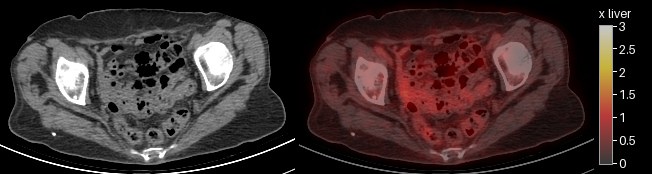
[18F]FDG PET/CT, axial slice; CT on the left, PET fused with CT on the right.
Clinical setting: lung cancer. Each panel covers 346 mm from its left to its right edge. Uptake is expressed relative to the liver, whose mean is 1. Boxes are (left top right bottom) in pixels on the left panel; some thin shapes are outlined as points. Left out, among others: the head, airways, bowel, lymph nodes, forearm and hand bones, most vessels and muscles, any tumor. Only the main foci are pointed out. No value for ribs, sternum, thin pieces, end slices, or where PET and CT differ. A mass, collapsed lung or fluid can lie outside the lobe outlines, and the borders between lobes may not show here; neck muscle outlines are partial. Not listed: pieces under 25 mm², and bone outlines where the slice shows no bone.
Pelvic level.
[{"structure": "left external iliac or femoral artery", "location": "(193 33 200 40)"}, {"structure": "right external iliac or femoral artery", "location": "(77 47 84 53)"}, {"structure": "left external iliac or femoral vein", "location": "(188 39 195 50)"}, {"structure": "right external iliac or femoral vein", "location": "(84 54 92 63)"}, {"structure": "left gluteus maximus", "location": "outline 255,80 256,86 232,118 195,143 188,145 183,142 186,132 200,116", "uptake": "mean uptake 0.2 times the liver's"}, {"structure": "right gluteus maximus", "location": "outline 32,102 53,106 97,126 120,141 128,151 121,152 45,124 31,105", "uptake": "mean uptake 0.3 times the liver's"}, {"structure": "left gluteus medius", "location": "(242 37 262 82)", "uptake": "mean uptake 0.2 times the liver's"}, {"structure": "right gluteus medius", "location": "(17 57 45 102)", "uptake": "mean uptake 0.3 times the liver's"}, {"structure": "left gluteus minimus", "location": "(231 34 245 79)"}, {"structure": "right gluteus minimus", "location": "outline 42,54 45,67 62,98 54,95 48,89 38,72 37,61"}, {"structure": "left iliopsoas", "location": "(196 24 224 44)"}, {"structure": "right iliopsoas", "location": "(53 42 85 63)", "uptake": "mean uptake 0.4 times the liver's"}, {"structure": "left acetabulum", "location": "(194 43 232 90)", "uptake": "mean uptake 0.4 times the liver's"}, {"structure": "right ilium and acetabulum", "location": "(56 57 88 104)", "uptake": "mean uptake 0.5 times the liver's"}, {"structure": "coccyx or lowest sacrum", "location": "outline 172,145 175,146 166,150 162,156 156,153 150,155 147,159 142,155 131,152 131,150 133,150 140,153 151,148 167,149"}, {"structure": "left femur", "location": "(208 48 231 68)"}]